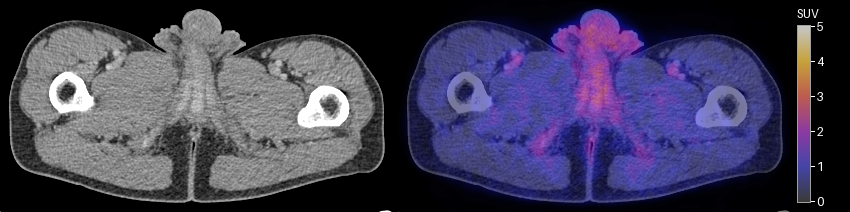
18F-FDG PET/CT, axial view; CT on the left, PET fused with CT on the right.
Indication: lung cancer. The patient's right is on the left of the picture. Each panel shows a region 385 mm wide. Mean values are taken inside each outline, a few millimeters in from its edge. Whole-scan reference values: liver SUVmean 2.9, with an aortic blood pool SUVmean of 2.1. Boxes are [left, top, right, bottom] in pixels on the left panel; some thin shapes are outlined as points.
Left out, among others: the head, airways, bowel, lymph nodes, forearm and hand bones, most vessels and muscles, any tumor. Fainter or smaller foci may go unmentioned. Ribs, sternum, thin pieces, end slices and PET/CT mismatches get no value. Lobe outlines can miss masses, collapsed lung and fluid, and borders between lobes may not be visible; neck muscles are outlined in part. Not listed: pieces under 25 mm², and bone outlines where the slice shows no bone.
Upper thighs.
Outlined structures:
- Left gluteus maximus: [213, 138, 355, 188]; SUVmean 0.8
- Right gluteus maximus: [40, 127, 169, 187]; SUVmean 0.7
- Left femur: [298, 85, 348, 127]; SUVmean 0.6
- Right femur: [49, 72, 94, 112]; SUVmean 0.6